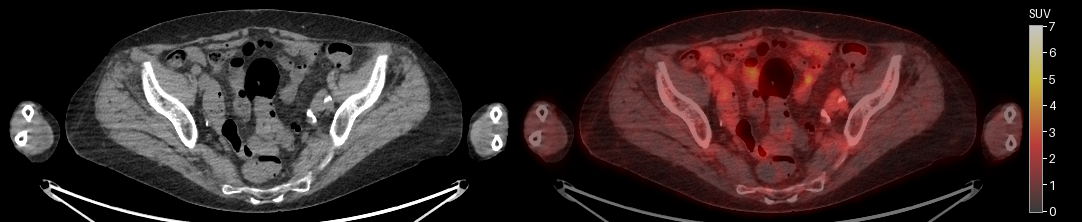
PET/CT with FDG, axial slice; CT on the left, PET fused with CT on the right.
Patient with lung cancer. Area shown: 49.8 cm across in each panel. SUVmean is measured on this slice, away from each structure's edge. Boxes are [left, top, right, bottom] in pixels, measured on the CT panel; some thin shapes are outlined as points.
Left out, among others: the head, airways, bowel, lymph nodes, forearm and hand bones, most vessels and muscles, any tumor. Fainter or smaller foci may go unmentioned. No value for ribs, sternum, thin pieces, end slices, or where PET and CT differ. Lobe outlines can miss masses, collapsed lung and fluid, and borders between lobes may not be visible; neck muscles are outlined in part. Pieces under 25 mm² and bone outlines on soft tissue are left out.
Pelvic level.
Left iliac artery at [324, 95, 332, 107]. Right iliac artery at [192, 67, 199, 74]. The left external iliac vein is at [314, 99, 326, 110]. The right external iliac vein is at [198, 78, 205, 89]. The left gluteus maximus is at outline 393,125 407,127 333,181 320,187 315,185 317,179 354,144, SUVmean 0.8. Right gluteus maximus outline 116,130 141,134 165,146 209,175 218,184 220,192 210,192 174,169 120,145 110,135: SUVmean 0.8. Left gluteus medius, [353, 68, 426, 137], SUVmean 0.9. The right gluteus medius is at outline 109,77 140,111 162,126 180,145 149,132 113,129 105,125 98,114 97,99 102,82, SUVmean 0.9. The left gluteus minimus is at outline 397,60 406,62 408,68 392,95 358,118 379,97 387,80 387,69, SUVmean 0.8. The right gluteus minimus is at outline 123,68 135,73 142,94 169,121 171,127 137,103 120,77 119,72, SUVmean 0.9. Left iliopsoas [327, 47, 385, 100]: SUVmean 1.0. Right iliopsoas, outline 138,53 154,58 177,73 192,76 195,90 191,100 183,104 167,93 149,65 135,57, SUVmean 1.0. The left ilium is at outline 382,56 386,57 386,62 384,82 378,96 355,117 344,141 335,145 330,133 335,113 351,95 368,84 and [322, 154, 330, 165], SUVmean 1.3. Right ilium, outline 146,62 160,87 189,112 197,136 192,148 182,141 172,122 149,103 142,80, SUVmean 1.4. Sacrum, outline 308,175 307,190 289,189 279,201 267,198 254,203 245,191 223,192 225,185 268,190, SUVmean 1.1.